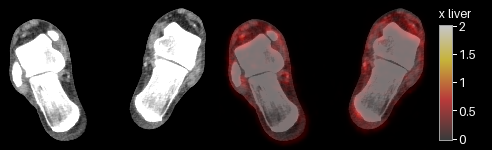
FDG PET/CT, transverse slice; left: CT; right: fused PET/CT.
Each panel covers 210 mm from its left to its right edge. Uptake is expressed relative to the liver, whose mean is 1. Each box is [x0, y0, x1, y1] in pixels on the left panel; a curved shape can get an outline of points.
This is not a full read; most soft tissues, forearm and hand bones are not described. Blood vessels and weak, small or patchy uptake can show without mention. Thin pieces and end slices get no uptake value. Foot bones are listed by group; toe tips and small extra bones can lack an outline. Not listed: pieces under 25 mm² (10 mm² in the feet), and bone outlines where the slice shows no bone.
The slice passes through the ankles or feet.
The right fibula is at [12, 61, 23, 85]. Right tibia at [47, 31, 58, 41]. Left tarsal bones, [135, 22, 199, 121], mean uptake 0.1 times the liver's. Right tarsal bones, [15, 34, 78, 131], mean uptake 0.1 times the liver's.